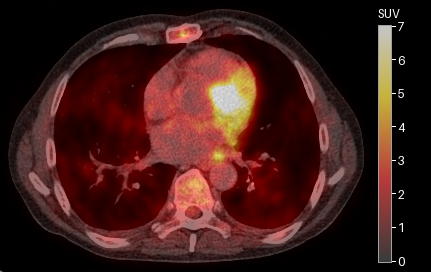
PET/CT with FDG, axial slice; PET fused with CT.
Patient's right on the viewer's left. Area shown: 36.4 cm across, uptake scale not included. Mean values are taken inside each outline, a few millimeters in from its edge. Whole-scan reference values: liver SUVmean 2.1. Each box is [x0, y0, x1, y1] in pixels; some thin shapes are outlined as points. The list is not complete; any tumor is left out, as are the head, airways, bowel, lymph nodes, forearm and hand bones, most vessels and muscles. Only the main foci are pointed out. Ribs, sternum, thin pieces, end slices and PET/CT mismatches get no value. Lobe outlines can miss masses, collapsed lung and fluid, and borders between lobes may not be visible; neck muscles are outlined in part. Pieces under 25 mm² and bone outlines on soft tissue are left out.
Chest.
Anatomy and uptake:
- Lower lobe of the left lung: [223, 138, 319, 229]; mean SUV 1.0, below the liver
- Lower lobe of the right lung: [55, 116, 174, 234]; mean SUV 1.0, below the liver
- Middle lobe of the right lung: [56, 44, 183, 135]; mean SUV 1.1, below the liver
- Upper lobe of the left lung: [207, 35, 317, 146]; mean SUV 0.7, well below the liver
- Heart muscle: [212, 67, 257, 123]; above the display maximum of SUV 7
- Left atrium: [153, 118, 228, 162]; mean SUV 1.9, similar to the liver
- Right atrium: [143, 67, 174, 118]; mean SUV 2.0, similar to the liver
- Left ventricle: [210, 93, 217, 111]
- Right ventricle: [181, 49, 240, 86]; mean SUV 1.9, similar to the liver
- Aorta: [173, 84, 205, 115] and [210, 163, 237, 189]; mean SUV 1.7, below the liver
- Left paraspinal muscles: [198, 230, 240, 251]; mean SUV 0.9
- Right paraspinal muscles: [147, 230, 188, 251]; mean SUV 1.0
- Left scapula: [329, 169, 343, 184]
- Right scapula: [29, 173, 48, 194]
- Sternum: [165, 24, 201, 42]
- Vertebrae (parts of two levels): [156, 171, 230, 237] and [190, 234, 195, 251]; mean SUV 2.8
- Right ribs: [104, 38, 120, 48] and [50, 76, 66, 115] and [47, 139, 55, 166] and [55, 183, 69, 215] and [153, 225, 159, 231] and [89, 233, 128, 246]
- Left ribs: [246, 30, 262, 38] and [295, 61, 314, 103] and [320, 124, 328, 151] and [310, 172, 323, 208] and [215, 203, 219, 211] and [263, 223, 300, 243]
A focus of increased uptake lies in the chest, left of the midline, next to the aorta, at [218, 140, 240, 161]; SUV up to 5.0 here.